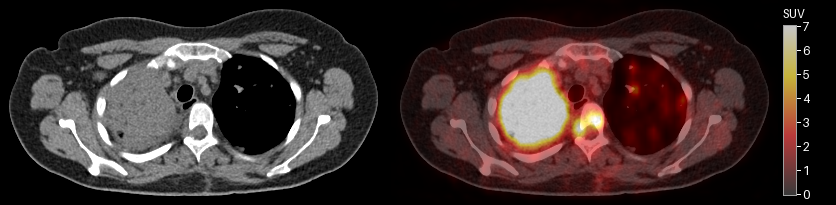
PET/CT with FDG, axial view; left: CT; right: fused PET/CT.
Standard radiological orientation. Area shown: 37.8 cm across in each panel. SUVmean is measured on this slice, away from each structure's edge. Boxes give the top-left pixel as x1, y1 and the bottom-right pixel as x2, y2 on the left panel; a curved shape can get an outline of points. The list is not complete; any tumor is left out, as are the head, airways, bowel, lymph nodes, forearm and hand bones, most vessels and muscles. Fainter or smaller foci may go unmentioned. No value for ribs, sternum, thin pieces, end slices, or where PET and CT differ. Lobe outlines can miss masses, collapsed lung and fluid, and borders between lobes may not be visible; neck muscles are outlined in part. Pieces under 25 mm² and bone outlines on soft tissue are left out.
Thoracic level.
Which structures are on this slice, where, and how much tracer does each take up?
[{"structure": "lower lobe of the left lung", "location": "x1=245 y1=149 x2=263 y2=153"}, {"structure": "upper lobe of the left lung", "location": "x1=213 y1=55 x2=293 y2=150", "uptake": "mean SUV 1.0"}, {"structure": "left paraspinal muscles", "location": "x1=202 y1=148 x2=229 y2=168", "uptake": "mean SUV 1.2"}, {"structure": "right paraspinal muscles", "location": "x1=165 y1=146 x2=193 y2=168", "uptake": "mean SUV 1.1"}, {"structure": "right clavicle", "location": "x1=167 y1=59 x2=175 y2=66"}, {"structure": "left scapula", "location": "outline 321,115 327,115 329,120 318,127 311,142 289,162 289,169 268,174 274,167 294,155 311,138"}, {"structure": "right scapula", "location": "outline 62,119 73,121 78,138 89,150 115,162 126,173 104,164 97,173 90,172 91,160 88,154 72,131 60,125"}, {"structure": "sternum", "location": "x1=170 y1=43 x2=219 y2=59"}, {"structure": "vertebra", "location": "x1=184 y1=104 x2=218 y2=159"}, {"structure": "right ribs", "location": "x1=148 y1=60 x2=156 y2=67 and x1=111 y1=71 x2=126 y2=85 and x1=97 y1=98 x2=104 y2=116 and x1=99 y1=123 x2=110 y2=145 and x1=124 y1=143 x2=172 y2=160"}, {"structure": "left ribs", "location": "x1=260 y1=55 x2=276 y2=68 and x1=291 y1=83 x2=300 y2=99 and x1=285 y1=120 x2=298 y2=144"}]
An area of increased uptake lies in the chest, right of the midline, next to the spine, covering x1=107 y1=66 x2=211 y2=149; peak above the display maximum of SUV 7.